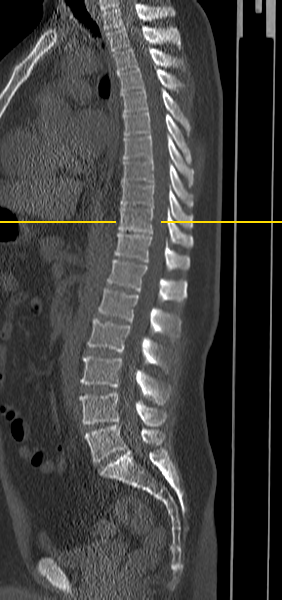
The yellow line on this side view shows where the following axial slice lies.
The slice is at T10.
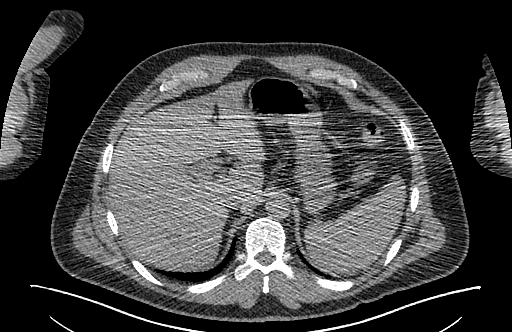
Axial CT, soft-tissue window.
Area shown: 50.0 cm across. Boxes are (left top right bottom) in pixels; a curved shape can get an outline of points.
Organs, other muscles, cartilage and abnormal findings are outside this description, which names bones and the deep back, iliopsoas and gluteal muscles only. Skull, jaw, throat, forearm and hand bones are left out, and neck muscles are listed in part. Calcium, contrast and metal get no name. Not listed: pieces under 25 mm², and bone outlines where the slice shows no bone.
Structures:
Part of T9: (263 277 268 293)
T10 vertebra: (235 218 291 279)
Left 7th rib: (400 121 413 148)
Left 8th rib: (411 187 417 208)
Left 9th rib: (386 240 400 263)
Left 10th rib: (317 279 351 289)
Right 7th rib: (103 144 113 171)
Right 8th rib: (107 212 116 232)
Right 9th rib: (132 261 159 283)
Right 10th rib: (188 276 224 293)
Left deep back muscles: (271 274 320 303)
Right deep back muscles: (212 274 260 303)